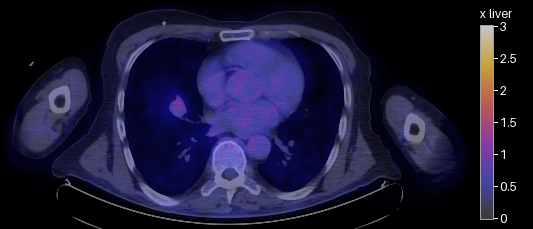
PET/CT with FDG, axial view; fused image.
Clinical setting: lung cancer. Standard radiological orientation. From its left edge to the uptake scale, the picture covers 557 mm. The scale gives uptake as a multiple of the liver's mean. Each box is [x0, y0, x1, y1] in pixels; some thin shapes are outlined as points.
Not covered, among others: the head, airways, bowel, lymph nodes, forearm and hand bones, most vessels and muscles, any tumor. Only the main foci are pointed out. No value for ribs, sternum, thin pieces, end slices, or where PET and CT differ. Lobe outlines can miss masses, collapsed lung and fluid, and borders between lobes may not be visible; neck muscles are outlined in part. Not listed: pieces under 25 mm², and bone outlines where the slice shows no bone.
Thoracic level.
Anatomy and uptake:
- Left lower lobe: [259, 127, 331, 190]; mean uptake 0.3 times the liver's
- Right lower lobe: [131, 123, 215, 194]; mean uptake 0.3 times the liver's
- Right middle lobe: [124, 44, 204, 144]; mean uptake 0.3 times the liver's
- Left upper lobe: [280, 39, 343, 145]; mean uptake 0.2 times the liver's
- Right upper lobe: [148, 39, 201, 49]
- Myocardium: [261, 60, 303, 108]
- Left atrium: [217, 99, 276, 132]; mean uptake 0.7 times the liver's
- Right atrium: [196, 63, 224, 106]; mean uptake 0.6 times the liver's
- Right ventricle: [220, 43, 280, 75]; mean uptake 0.6 times the liver's
- Aorta: [225, 73, 255, 100] and [247, 135, 270, 159]; mean uptake 0.7 times the liver's
- Left deep back muscles: [235, 189, 270, 205]; mean uptake 0.3 times the liver's
- Right deep back muscles: [193, 189, 226, 208]; mean uptake 0.3 times the liver's
- Left humerus: [404, 113, 424, 142]; mean uptake 0.1 times the liver's
- Right humerus: [49, 86, 69, 113]; mean uptake 0.2 times the liver's
- Sternum: [219, 29, 252, 40]
- Vertebrae (parts of two levels): [201, 141, 259, 195] and [227, 188, 234, 200]; mean uptake 0.6 times the liver's
- Right ribs: [126, 42, 151, 71] and [118, 91, 123, 110] and [117, 120, 124, 140] and [124, 149, 134, 172] and outline 144,186 178,203 172,205 160,204 145,193 143,190
- Left ribs: [324, 46, 342, 71] and [344, 87, 350, 107] and [339, 118, 345, 138] and [326, 147, 337, 172] and [274, 187, 311, 199]